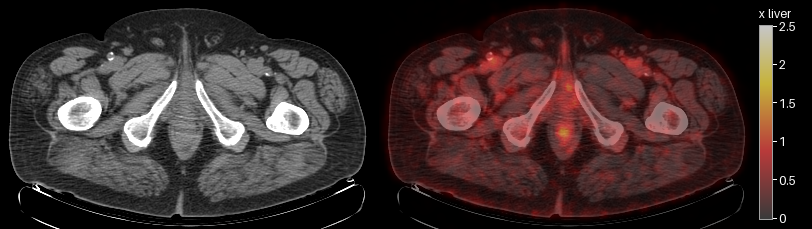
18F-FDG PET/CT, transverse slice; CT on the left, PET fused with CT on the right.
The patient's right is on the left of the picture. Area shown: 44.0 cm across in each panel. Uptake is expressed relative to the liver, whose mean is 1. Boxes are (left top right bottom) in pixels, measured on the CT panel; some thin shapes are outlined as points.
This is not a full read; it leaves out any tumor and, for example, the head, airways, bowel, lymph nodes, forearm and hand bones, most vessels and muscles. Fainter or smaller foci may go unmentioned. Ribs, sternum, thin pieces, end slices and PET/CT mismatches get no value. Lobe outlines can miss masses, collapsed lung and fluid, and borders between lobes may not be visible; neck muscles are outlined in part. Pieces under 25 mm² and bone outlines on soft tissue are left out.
Pelvis.
Structures:
Left gluteus maximus: (201 144 321 199); mean uptake 0.2 times the liver's
Right gluteus maximus: (53 138 165 194); mean uptake 0.3 times the liver's
Left iliopsoas: (274 86 287 102)
Right iliopsoas: (81 74 99 95); mean uptake 0.4 times the liver's
Left inferior pubic (ischiopubic) ramus and ischium: outline 196,81 200,82 207,97 222,116 242,125 243,132 234,144 226,145 220,141 214,123 198,98; mean uptake 0.4 times the liver's
Right inferior pubic (ischiopubic) ramus and ischium: outline 173,81 176,83 174,91 153,123 148,143 145,146 134,144 126,134 124,125 133,118 147,114; mean uptake 0.6 times the liver's
Left femur: (267 102 308 134); mean uptake 0.4 times the liver's
Right femur: (57 96 101 130); mean uptake 0.5 times the liver's